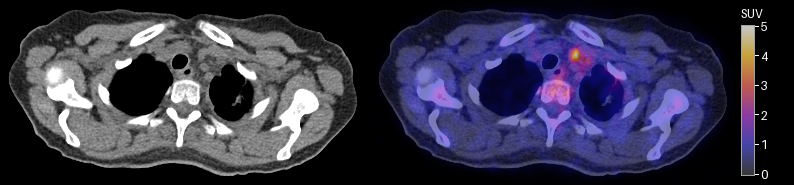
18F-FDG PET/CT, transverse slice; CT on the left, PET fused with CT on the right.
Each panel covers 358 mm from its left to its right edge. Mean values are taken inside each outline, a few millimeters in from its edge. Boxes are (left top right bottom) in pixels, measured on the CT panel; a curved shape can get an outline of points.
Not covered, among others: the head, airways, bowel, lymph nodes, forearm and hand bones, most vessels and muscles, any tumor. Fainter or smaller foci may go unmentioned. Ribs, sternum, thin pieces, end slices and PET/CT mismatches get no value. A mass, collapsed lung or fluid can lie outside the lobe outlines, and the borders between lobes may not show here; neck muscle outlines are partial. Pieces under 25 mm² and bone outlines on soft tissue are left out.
Lower neck and top of the chest.
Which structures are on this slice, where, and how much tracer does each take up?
Outlined structures:
Upper lobe of the left lung: (210 66 250 119); mean SUV 0.6
Upper lobe of the right lung: (111 55 172 114); mean SUV 0.4
Left paraspinal muscles: (185 123 212 145); mean SUV 0.8
Right paraspinal muscles: (148 120 175 141); mean SUV 0.7
Left clavicle: (200 22 232 45); mean SUV 1.2
Right clavicle: (131 23 167 45); mean SUV 0.9
Right humerus: (48 69 64 81)
Left scapula: (273 89 317 159); mean SUV 1.2
Right scapula: outline 64,76 90,103 90,111 85,107 73,109 66,119 67,126 79,141 78,146 67,141 60,125 63,104 50,97 46,90 49,82; mean SUV 1.4
Vertebrae (parts of two levels): (171 80 198 104) and outline 166,111 175,112 176,116 180,118 187,118 191,114 199,112 199,116 185,126 179,145 177,145 179,134 177,133 176,121 and (151 120 161 125) and (205 125 213 133); mean SUV 2.3
Right ribs: (116 60 130 68) and (99 86 108 104) and (130 115 152 124)
Left ribs: (237 63 255 79) and (251 100 267 117) and (211 118 229 133)
A focus of increased uptake lies in the lower neck or upper chest, left of the midline, at (200 49 210 61); peak above the display maximum of SUV 5.